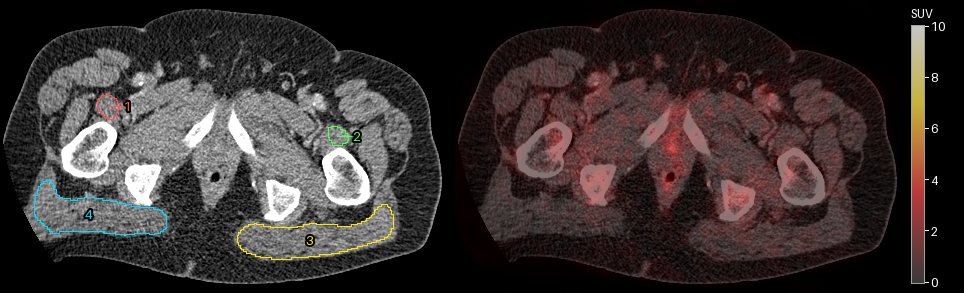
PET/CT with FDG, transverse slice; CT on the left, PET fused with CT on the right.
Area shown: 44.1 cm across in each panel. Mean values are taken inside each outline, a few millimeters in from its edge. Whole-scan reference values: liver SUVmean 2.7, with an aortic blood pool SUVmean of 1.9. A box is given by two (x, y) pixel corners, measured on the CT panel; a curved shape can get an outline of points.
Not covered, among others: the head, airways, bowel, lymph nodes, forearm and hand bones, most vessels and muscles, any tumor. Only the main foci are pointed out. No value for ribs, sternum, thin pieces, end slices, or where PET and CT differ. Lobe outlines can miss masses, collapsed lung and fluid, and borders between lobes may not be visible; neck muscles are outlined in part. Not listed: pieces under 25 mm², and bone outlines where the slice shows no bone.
The slice passes through the pelvis.
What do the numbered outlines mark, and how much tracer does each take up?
1: right iliopsoas, SUVmean 0.9
2: left iliopsoas, SUVmean 0.8
3: left gluteus maximus, SUVmean 0.6
4: right gluteus maximus, SUVmean 0.4
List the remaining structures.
Right femoral artery: (137, 75)-(143, 83)
Left ischium: (264, 180)-(299, 220); SUVmean 1.7
Left inferior pubic (ischiopubic) ramus: outline (232, 109) (247, 132) (257, 160) (252, 160) (232, 136) (229, 129); SUVmean 1.3
Right ischium: (124, 164)-(160, 205); SUVmean 1.6
Right pubic bone: (183, 112)-(213, 146); SUVmean 1.4
Left femur: (322, 148)-(369, 205); SUVmean 0.9
Right femur: (62, 121)-(116, 177); SUVmean 1.0